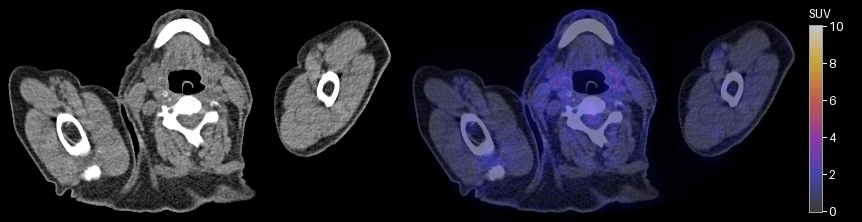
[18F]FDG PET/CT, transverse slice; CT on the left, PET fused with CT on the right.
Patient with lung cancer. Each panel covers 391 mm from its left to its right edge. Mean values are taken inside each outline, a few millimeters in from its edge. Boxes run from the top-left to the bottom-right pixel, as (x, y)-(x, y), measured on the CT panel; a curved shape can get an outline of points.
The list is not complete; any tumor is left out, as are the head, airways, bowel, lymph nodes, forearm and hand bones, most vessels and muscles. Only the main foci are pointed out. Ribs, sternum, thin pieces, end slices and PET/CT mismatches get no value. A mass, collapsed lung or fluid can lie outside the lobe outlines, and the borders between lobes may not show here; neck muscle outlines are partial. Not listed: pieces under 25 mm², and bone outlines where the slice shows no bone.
Level of the middle cervical spine.
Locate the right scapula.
At (83, 166)-(100, 179).
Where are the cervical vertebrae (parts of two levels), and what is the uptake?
Outline (187, 95) (198, 100) (200, 108) (189, 114) (175, 115) (175, 121) (182, 128) (192, 131) (206, 115) (217, 117) (198, 129) (201, 138) (198, 145) (190, 142) (181, 131) (162, 124) (164, 117) (159, 114) (162, 106) (171, 108) and (207, 112)-(217, 116); SUVmean about 1.9.
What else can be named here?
Left humerus: (317, 72)-(338, 106); SUVmean about 0.9
Right humerus: (57, 113)-(89, 156); SUVmean about 0.9